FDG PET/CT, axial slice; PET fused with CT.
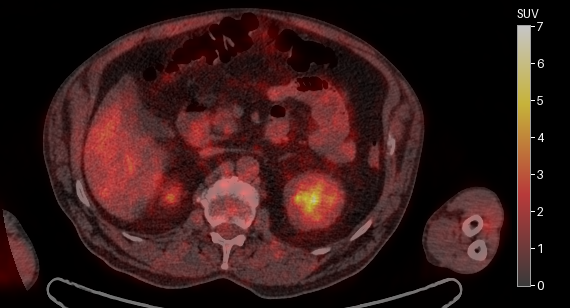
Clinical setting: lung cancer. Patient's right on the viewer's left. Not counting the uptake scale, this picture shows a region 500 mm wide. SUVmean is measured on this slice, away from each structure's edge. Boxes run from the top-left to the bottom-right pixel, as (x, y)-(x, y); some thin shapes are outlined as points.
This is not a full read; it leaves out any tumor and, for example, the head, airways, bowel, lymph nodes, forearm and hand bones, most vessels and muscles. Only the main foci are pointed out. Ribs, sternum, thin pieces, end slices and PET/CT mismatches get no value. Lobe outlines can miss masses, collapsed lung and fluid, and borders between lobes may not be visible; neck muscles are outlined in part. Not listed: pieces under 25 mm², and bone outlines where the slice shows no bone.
Abdominal level.
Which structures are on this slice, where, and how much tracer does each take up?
Left adrenal gland at (278, 153)-(291, 159). The gallbladder is at (118, 76)-(159, 135), SUVmean about 0.9. Left kidney (283, 173)-(344, 229): SUVmean about 2.8. The right kidney is at (161, 182)-(179, 204). Liver (84, 85)-(168, 219): SUVmean about 1.9. Pancreas (212, 106)-(237, 133): SUVmean about 1.3. Aorta, (237, 156)-(259, 179), SUVmean about 1.5. The inferior vena cava is at (200, 146)-(219, 156). Left deep back muscles (232, 245)-(308, 282): SUVmean about 0.8. Right deep back muscles (141, 242)-(219, 273): SUVmean about 0.8. The left psoas is at (258, 213)-(267, 229). The right psoas is at (188, 210)-(202, 229). Vertebra, (200, 177)-(255, 227) and outline (212, 233) (224, 240) (231, 240) (238, 236) (243, 237) (242, 244) (231, 246) (227, 269) (221, 267) (223, 246) (219, 242) (212, 241), SUVmean about 1.4. The right ribs are at (77, 180)-(88, 205) and (123, 233)-(140, 239). Left ribs: (389, 140)-(393, 153) and (351, 219)-(371, 239) and (314, 248)-(330, 253).
On PET there is increased uptake at (296, 188)-(319, 211), in or next to the left kidney (peak SUV 6.3 in this picture).